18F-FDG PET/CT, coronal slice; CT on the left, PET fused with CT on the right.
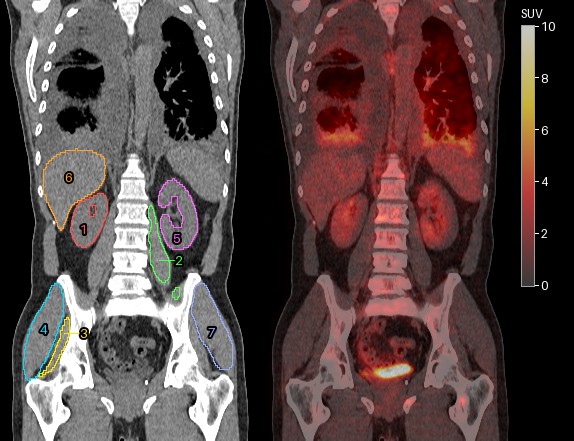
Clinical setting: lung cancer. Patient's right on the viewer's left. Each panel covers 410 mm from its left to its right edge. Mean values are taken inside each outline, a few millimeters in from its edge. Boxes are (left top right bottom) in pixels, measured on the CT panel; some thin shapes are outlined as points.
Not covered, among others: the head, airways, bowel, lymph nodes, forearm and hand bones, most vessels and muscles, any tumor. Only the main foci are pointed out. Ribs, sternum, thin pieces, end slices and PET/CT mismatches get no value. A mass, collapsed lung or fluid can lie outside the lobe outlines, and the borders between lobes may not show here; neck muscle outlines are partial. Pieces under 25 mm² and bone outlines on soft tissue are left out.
The plane lies in the back part of the trunk.
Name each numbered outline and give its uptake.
1: right kidney, SUVmean 2.5
2: left psoas and iliacus, SUVmean 0.7
3: right gluteus minimus, SUVmean 0.6
4: right gluteus medius, SUVmean 0.6
5: left kidney, SUVmean 2.2
6: liver, SUVmean 1.9
7: left gluteus medius, SUVmean 0.6
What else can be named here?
Urinary bladder: (136 368 152 376) and (105 370 112 376); peak above SUV 10, the top of the scale
Right upper lobe: (64 21 104 70); SUVmean 1.4
Spleen: (166 146 221 202); SUVmean 2.2
Aorta: (134 45 152 147); SUVmean 1.9
Left gluteus minimus: outline 191,321 198,341 206,353 210,369 203,365 195,350 189,333; SUVmean 0.6
Right psoas: (89 203 114 288); SUVmean 0.8
Right iliopsoas: (76 289 88 307)
Left ilium and acetabulum: (164 272 200 387); SUVmean 1.0
Left inferior pubic (ischiopubic) ramus: (143 396 154 412)
Right ilium and acetabulum: (56 274 92 387); SUVmean 1.1
Right inferior pubic (ischiopubic) ramus: (101 398 113 412)
Sacrum: (106 297 154 314); SUVmean 2.2
Left femur: (175 360 232 440); SUVmean 0.6
Right femur: (26 360 81 440); SUVmean 0.5
Left scapula: (227 54 230 78) and (207 0 217 3)
Right scapula: (26 38 36 100) and (32 0 49 12); SUVmean 1.0
Vertebrae (parts of 9 levels): (117 0 138 5) and (119 4 137 18) and (125 19 133 31) and (123 160 142 175) and (118 180 146 198) and (114 203 147 222) and (113 227 147 249) and (112 251 146 271) and (108 276 149 294); SUVmean 2.3
Right ribs: (114 4 116 7) and (67 9 77 16) and (55 24 61 33) and (48 41 55 53) and (43 62 50 70) and (42 81 47 91) and (39 101 45 112) and (35 124 41 136) and (36 150 39 164) and (38 186 42 196)
Left ribs: (179 6 190 12) and (197 21 204 29) and (205 36 211 46) and (208 54 214 63) and (211 71 217 82) and (216 96 221 108) and (221 120 226 134) and (225 150 228 160) and (223 184 226 194)
Increased uptake in or close to the left kidney lies at (178 221 181 224); peak SUV 4.3 in this picture. Increased uptake in or close to the right kidney lies at (84 212 87 215) and (90 201 91 205); brightest of these: peak SUV 4.7 in this picture.
A focus of increased uptake lies in the chest, left of the midline, at (161 129 174 145); peak SUV 5.4 in this picture. There is a focus of increased uptake in the chest, right of the midline (peak SUV 5.3 in this picture), at (63 129 97 142). Focal uptake in the chest, near the midline, next to the aorta, at (125 53 132 74): peak SUV 4.6 in this picture. Focal uptake in the chest, left of the midline, at (164 124 166 127): peak SUV 4.3 in this picture. There is a focus of increased uptake in the left lung field (peak SUV 4.1 in this picture), at (162 77 172 87). There is a focus of increased uptake in the chest, left of the midline (peak SUV 2.9 in this picture), at (157 88 160 89).
There is increased uptake at (179 131 210 153) (peak SUV 5.4 in this picture).